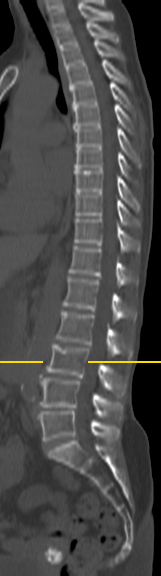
Sagittal CT along the spine; the yellow line, broken over the vertebra, marks the level of the next picture.
The line crosses the L3 vertebral body.
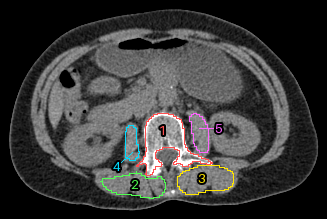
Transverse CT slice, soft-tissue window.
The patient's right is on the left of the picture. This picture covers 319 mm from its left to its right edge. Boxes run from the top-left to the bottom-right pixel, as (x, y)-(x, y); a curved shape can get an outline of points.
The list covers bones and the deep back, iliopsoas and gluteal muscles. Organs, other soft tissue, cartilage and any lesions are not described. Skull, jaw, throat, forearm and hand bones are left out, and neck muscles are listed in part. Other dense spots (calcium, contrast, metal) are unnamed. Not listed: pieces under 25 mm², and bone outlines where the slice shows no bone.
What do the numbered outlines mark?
1: L3 vertebra
2: right deep back muscles
3: left deep back muscles
4: right psoas
5: left psoas
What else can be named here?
Part of L2: (154, 168)-(159, 174)